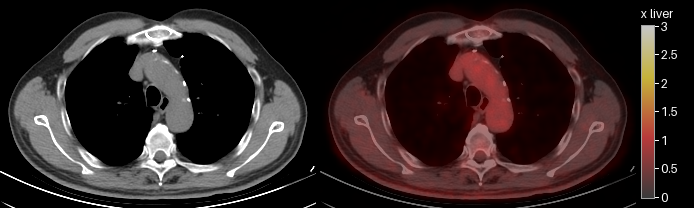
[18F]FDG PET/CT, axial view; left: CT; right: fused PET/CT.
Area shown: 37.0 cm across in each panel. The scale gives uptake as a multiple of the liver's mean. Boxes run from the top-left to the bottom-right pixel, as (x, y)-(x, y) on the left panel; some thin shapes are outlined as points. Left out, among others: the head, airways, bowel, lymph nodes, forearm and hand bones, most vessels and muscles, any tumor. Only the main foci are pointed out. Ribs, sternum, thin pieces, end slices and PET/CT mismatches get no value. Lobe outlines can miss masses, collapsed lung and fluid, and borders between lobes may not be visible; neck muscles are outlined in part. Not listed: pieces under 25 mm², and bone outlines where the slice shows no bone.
The slice passes through the chest.
[{"structure": "left lower lobe", "location": "(179, 147)-(221, 163)"}, {"structure": "right lower lobe", "location": "(127, 138)-(144, 162)"}, {"structure": "left upper lobe", "location": "(164, 35)-(253, 155)", "uptake": "mean uptake 0.2 times the liver's"}, {"structure": "right upper lobe", "location": "(65, 40)-(150, 164)", "uptake": "mean uptake 0.2 times the liver's"}, {"structure": "aorta", "location": "(145, 58)-(192, 132)", "uptake": "mean uptake 0.8 times the liver's"}, {"structure": "left deep back muscles", "location": "(165, 168)-(189, 182)", "uptake": "mean uptake 0.4 times the liver's"}, {"structure": "right deep back muscles", "location": "(129, 169)-(156, 183)", "uptake": "mean uptake 0.4 times the liver's"}, {"structure": "left scapula", "location": "outline (276, 121) (283, 124) (282, 129) (272, 132) (262, 148) (253, 157) (237, 168) (232, 176) (227, 175) (229, 171) (241, 165) (263, 144) (271, 124)"}, {"structure": "right scapula", "location": "outline (40, 115) (46, 117) (55, 141) (64, 152) (70, 158) (76, 159) (92, 173) (83, 173) (81, 165) (74, 162) (58, 148) (52, 139) (49, 129) (35, 122) (35, 117)"}, {"structure": "sternum", "location": "(132, 26)-(180, 46)"}, {"structure": "vertebrae (parts of two levels)", "location": "(147, 125)-(168, 141) and (140, 135)-(175, 178)"}, {"structure": "right ribs", "location": "(84, 38)-(104, 56) and (58, 81)-(64, 97) and (62, 111)-(70, 135) and (80, 151)-(101, 168)"}, {"structure": "left ribs", "location": "(208, 32)-(229, 49) and (249, 70)-(259, 84) and (252, 101)-(259, 120) and (236, 133)-(250, 155) and (179, 161)-(212, 172)"}]